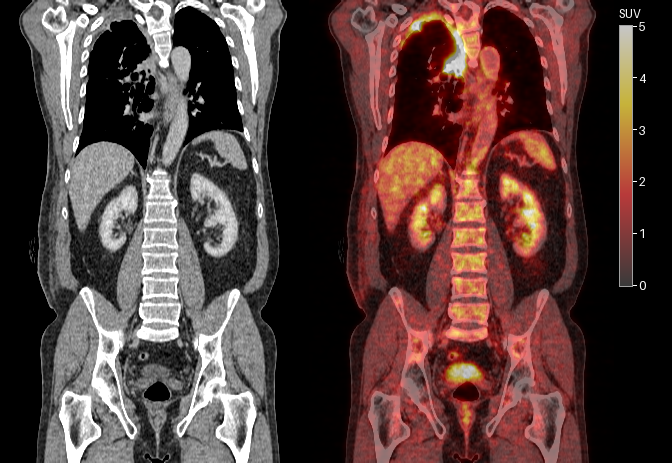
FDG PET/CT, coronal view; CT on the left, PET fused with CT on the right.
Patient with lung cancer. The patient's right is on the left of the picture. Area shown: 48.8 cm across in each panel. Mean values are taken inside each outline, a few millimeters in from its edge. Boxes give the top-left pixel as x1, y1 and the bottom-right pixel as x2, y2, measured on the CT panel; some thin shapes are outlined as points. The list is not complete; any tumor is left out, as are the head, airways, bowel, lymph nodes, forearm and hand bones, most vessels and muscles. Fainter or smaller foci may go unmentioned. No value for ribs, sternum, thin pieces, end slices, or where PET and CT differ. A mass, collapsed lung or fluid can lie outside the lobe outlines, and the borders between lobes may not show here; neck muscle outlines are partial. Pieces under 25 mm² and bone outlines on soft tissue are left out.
The plane lies in the middle of the trunk.
| Structure | Location | Uptake |
|---|---|---|
| right adrenal gland | x1=130 y1=172 x2=136 y2=175 | - |
| urinary bladder | x1=142 y1=364 x2=171 y2=378 | peak above SUV 5, the top of the scale |
| left kidney | x1=190 y1=174 x2=237 y2=256 | SUVmean 2.9, above the liver |
| right kidney | x1=99 y1=186 x2=136 y2=250 | SUVmean 2.5, similar to the liver |
| liver | x1=69 y1=142 x2=133 y2=230 | SUVmean 2.4 |
| left lower lobe | x1=183 y1=75 x2=241 y2=145 | SUVmean 0.5, well below the liver |
| right lower lobe | x1=76 y1=107 x2=151 y2=168 and x1=138 y1=96 x2=151 y2=111 and x1=146 y1=82 x2=153 y2=93 | SUVmean 0.6, well below the liver |
| right middle lobe | outline 122,107 117,117 112,117 105,121 98,121 83,128 84,120 87,118 105,116 109,112 117,111 | - |
| left upper lobe | x1=173 y1=7 x2=235 y2=98 | SUVmean 0.4, well below the liver |
| right upper lobe | x1=84 y1=30 x2=141 y2=119 | SUVmean 0.5, well below the liver |
| spleen | x1=192 y1=131 x2=246 y2=170 | SUVmean 2.5, similar to the liver |
| aorta | x1=162 y1=94 x2=187 y2=166 and x1=171 y1=47 x2=190 y2=83 | SUVmean 1.7, below the liver |
| portal and splenic vein | x1=210 y1=159 x2=219 y2=166 | - |
| left deep back muscles | x1=165 y1=0 x2=169 y2=1 | - |
| left gluteus medius | x1=228 y1=298 x2=262 y2=385 | SUVmean 0.9 |
| right gluteus medius | x1=52 y1=296 x2=87 y2=395 | SUVmean 0.9 |
| left gluteus minimus | x1=221 y1=334 x2=241 y2=389 | SUVmean 1.1 |
| right gluteus minimus | outline 90,332 93,332 96,339 95,361 91,376 84,385 69,389 83,368 88,345 90,344 | SUVmean 1.1 |
| left iliopsoas | x1=178 y1=223 x2=223 y2=331 | SUVmean 0.9 |
| right iliopsoas | x1=94 y1=225 x2=141 y2=327 | SUVmean 0.9 |
| left ilium, acetabulum and ischium | outline 232,289 237,289 239,295 227,323 223,326 220,337 223,381 225,383 216,385 213,388 211,402 208,402 192,414 189,423 182,434 178,436 178,422 189,411 195,384 202,366 202,358 198,350 199,336 200,334 209,336 222,323 226,316 229,292 | SUVmean 1.1 |
| right ilium, acetabulum and ischium | outline 83,287 87,287 92,294 95,314 101,325 106,330 117,330 117,340 119,342 117,343 117,353 113,363 117,383 119,384 122,406 128,419 136,427 133,438 126,434 120,418 102,400 92,383 99,334 80,293 | SUVmean 1.1 |
| sacrum | x1=137 y1=326 x2=178 y2=340 | SUVmean 2.3 |
| left clavicle | x1=217 y1=0 x2=222 y2=1 | - |
| right clavicle | x1=83 y1=4 x2=96 y2=14 | SUVmean 0.3 |
| left femur | x1=210 y1=384 x2=255 y2=462 | SUVmean 0.7 |
| right femur | x1=59 y1=390 x2=100 y2=462 and x1=93 y1=388 x2=95 y2=393 | SUVmean 0.7 |
| left humerus | x1=245 y1=0 x2=264 y2=16 | SUVmean 0.5 |
| right humerus | x1=41 y1=6 x2=67 y2=33 | SUVmean 0.4 |
| left scapula | outline 223,0 231,6 244,6 253,17 251,31 257,82 253,102 249,62 243,46 242,34 231,18 223,18 221,16 220,7 | SUVmean 0.9 |
| right scapula | outline 81,13 86,13 87,25 85,27 75,26 70,47 67,106 71,126 68,128 61,102 61,60 56,34 65,29 70,19 75,21 and x1=56 y1=0 x2=67 y2=6 | SUVmean 0.9 |
| vertebrae (parts of 12 levels) | x1=129 y1=0 x2=152 y2=12 and x1=155 y1=2 x2=169 y2=10 and x1=144 y1=9 x2=170 y2=33 and x1=153 y1=32 x2=170 y2=48 and x1=156 y1=49 x2=170 y2=63 and x1=160 y1=64 x2=167 y2=66 and x1=153 y1=169 x2=164 y2=173 and x1=146 y1=178 x2=171 y2=198 and x1=144 y1=201 x2=176 y2=222 and x1=141 y1=229 x2=177 y2=246 and x1=141 y1=253 x2=177 y2=273 and x1=142 y1=277 x2=177 y2=299 and x1=139 y1=302 x2=180 y2=325 | SUVmean 2.6 |
| right ribs | x1=136 y1=15 x2=144 y2=23 and x1=91 y1=17 x2=101 y2=29 and x1=84 y1=36 x2=90 y2=46 and x1=82 y1=51 x2=87 y2=61 and x1=80 y1=66 x2=86 y2=76 and x1=80 y1=84 x2=84 y2=96 and x1=78 y1=107 x2=83 y2=123 and x1=73 y1=137 x2=78 y2=151 and x1=65 y1=171 x2=69 y2=181 and x1=62 y1=208 x2=66 y2=218 | - |
| left ribs | outline 187,0 194,0 195,2 199,2 203,6 207,7 207,10 205,8 199,8 198,6 186,5 181,6 175,12 176,6 180,2 186,2 and x1=214 y1=19 x2=223 y2=27 and x1=226 y1=37 x2=233 y2=46 and x1=231 y1=56 x2=237 y2=68 and x1=235 y1=77 x2=241 y2=89 and x1=237 y1=101 x2=242 y2=113 and x1=243 y1=129 x2=249 y2=140 and x1=253 y1=159 x2=256 y2=171 and x1=257 y1=202 x2=261 y2=216 | - |
Increased uptake in or close to the left kidney lies at x1=213 y1=208 x2=225 y2=216, x1=215 y1=195 x2=221 y2=201 and x1=219 y1=221 x2=226 y2=228; highest among them: peak above SUV 5, the top of the scale. On PET there is increased uptake at x1=111 y1=206 x2=116 y2=211 and x1=115 y1=232 x2=118 y2=235, in or next to the right kidney (brightest of these: peak SUV 4.9 in this picture).
Increased uptake in the chest, right of the midline, next to the right upper lobe covers x1=134 y1=22 x2=157 y2=78 (peak above SUV 5, the top of the scale). Focal uptake in the chest, right of the midline, next to the right upper lobe, at x1=98 y1=13 x2=129 y2=35: peak above SUV 5, the top of the scale.